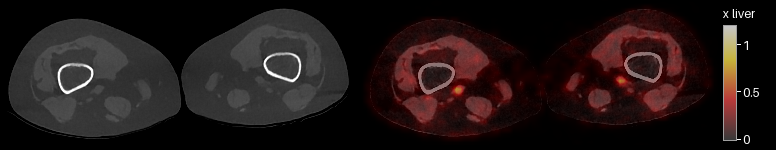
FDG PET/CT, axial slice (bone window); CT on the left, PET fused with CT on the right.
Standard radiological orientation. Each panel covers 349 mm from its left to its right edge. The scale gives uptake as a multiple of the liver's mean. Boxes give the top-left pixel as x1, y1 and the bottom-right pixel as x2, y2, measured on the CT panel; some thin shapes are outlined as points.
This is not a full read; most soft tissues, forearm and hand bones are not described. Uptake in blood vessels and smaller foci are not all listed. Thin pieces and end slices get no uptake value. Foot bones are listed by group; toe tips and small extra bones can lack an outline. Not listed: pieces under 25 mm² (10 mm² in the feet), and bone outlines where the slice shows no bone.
Thigh level.
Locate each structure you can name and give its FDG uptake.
[{"structure": "left femur", "location": "x1=263 y1=52 x2=300 y2=82", "uptake": "mean uptake 0.1 times the liver's"}, {"structure": "right femur", "location": "x1=57 y1=63 x2=93 y2=94", "uptake": "mean uptake 0.1 times the liver's"}]